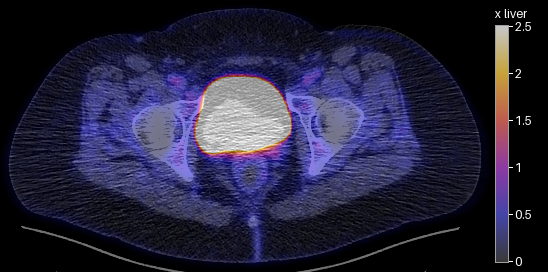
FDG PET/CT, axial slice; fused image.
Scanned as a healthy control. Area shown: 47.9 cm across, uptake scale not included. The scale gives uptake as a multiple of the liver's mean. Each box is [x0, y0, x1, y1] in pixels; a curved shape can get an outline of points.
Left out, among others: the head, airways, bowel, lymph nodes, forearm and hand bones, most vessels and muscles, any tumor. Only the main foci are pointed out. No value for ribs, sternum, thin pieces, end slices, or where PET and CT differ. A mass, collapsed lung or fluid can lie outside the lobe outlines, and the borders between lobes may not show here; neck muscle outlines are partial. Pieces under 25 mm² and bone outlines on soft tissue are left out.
Pelvis.
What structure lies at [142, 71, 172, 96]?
Right iliopsoas, mean uptake 0.3 times the liver's.
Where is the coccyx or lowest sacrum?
At [249, 216, 256, 226].
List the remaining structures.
Right hip bone around the acetabulum: outline 203,94 201,108 188,134 185,158 192,179 186,181 152,155 151,147 175,142 182,133 182,122 165,109 166,103 198,99; mean uptake 0.5 times the liver's
Left acetabulum, superior pubic ramus and ischium: outline 285,93 324,100 321,109 310,119 310,129 316,136 341,142 342,147 316,175 308,173 311,162 308,139 299,116 286,106; mean uptake 0.5 times the liver's
Left external iliac or femoral artery: [313, 68, 319, 76]
Right gluteus maximus: outline 88,143 108,159 138,167 160,182 222,208 227,218 222,224 209,224 173,215 97,183 80,167; mean uptake 0.2 times the liver's
Urinary bladder: [204, 99, 282, 142]; peak above 2.5 times the liver's mean, the top of the scale
Right gluteus medius: [83, 93, 110, 147]; mean uptake 0.4 times the liver's
Left gluteus maximus: outline 403,136 409,136 415,147 415,162 407,172 321,212 298,218 277,216 274,207 282,200 335,177 362,160 390,150; mean uptake 0.2 times the liver's
Left femur: [316, 98, 365, 143]; mean uptake 0.2 times the liver's
Left iliopsoas: [317, 68, 350, 96]; mean uptake 0.4 times the liver's
Right gluteus minimus: [108, 114, 125, 141]
Left gluteus medius: [382, 134, 393, 144]
Right external iliac or femoral vein: [176, 76, 187, 89]
Right femur: [132, 105, 177, 149]; mean uptake 0.2 times the liver's
Left external iliac or femoral vein: [303, 71, 313, 86]
Right external iliac or femoral artery: [168, 73, 176, 81]
Increased uptake in or close to the urinary bladder lies at [195, 77, 290, 152]; peak above 2.5 times the liver's mean, the top of the scale. The bladder's uptake reaches beyond its CT outline.